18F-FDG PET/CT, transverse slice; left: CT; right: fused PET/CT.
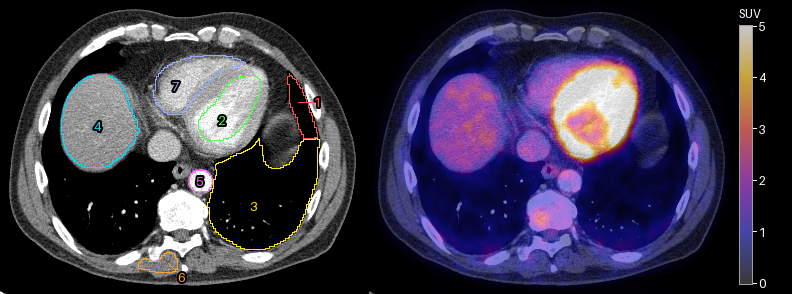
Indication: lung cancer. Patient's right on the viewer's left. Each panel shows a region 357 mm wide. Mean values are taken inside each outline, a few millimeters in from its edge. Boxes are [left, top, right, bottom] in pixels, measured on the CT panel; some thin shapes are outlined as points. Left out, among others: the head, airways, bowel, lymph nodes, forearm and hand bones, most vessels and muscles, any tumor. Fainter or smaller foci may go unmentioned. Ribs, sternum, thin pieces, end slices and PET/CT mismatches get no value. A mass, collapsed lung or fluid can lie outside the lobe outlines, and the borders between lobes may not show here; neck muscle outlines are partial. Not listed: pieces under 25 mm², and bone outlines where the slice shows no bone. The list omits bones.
Level of the lung bases and upper abdomen.
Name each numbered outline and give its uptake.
1: upper lobe of the left lung
2: left ventricle, mean SUV 4.6, well above the liver
3: lower lobe of the left lung, mean SUV 0.6, well below the liver
4: liver, mean SUV 2.0
5: aorta, mean SUV 1.6, below the liver
6: right paraspinal muscles, mean SUV 0.9
7: right ventricle, mean SUV 2.1, similar to the liver
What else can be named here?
Lower lobe of the right lung: [43, 124, 174, 254]; mean SUV 0.7, well below the liver
Middle lobe of the right lung: outline 110,44 119,44 120,63 111,71 92,72 79,78 63,98 58,123 51,134 46,135 53,102 64,79 76,64
Heart muscle: outline 244,64 260,68 268,78 269,100 265,115 254,137 245,146 229,154 209,154 190,138 184,112 218,73; above the display maximum of SUV 5
Right atrium: [144, 102, 169, 131]
IVC: [147, 132, 180, 161]; mean SUV 1.8, similar to the liver
Left paraspinal muscles: [189, 250, 237, 271]; mean SUV 0.7